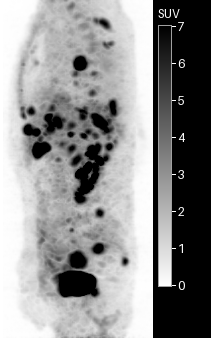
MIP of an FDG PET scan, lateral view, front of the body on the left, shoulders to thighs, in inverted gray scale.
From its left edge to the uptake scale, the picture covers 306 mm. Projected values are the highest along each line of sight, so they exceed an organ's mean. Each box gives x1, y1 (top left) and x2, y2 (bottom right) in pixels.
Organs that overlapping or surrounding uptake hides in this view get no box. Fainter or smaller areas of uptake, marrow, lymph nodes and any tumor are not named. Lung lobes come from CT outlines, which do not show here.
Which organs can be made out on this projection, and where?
Visible uptake, head to foot:
Heart: x1=26 y1=66 x2=83 y2=116; peak above SUV 7, the top of the scale
Kidney region: x1=69 y1=139 x2=108 y2=204; peak above SUV 7, the top of the scale
Focal uptake at the level of the chest, at x1=71 y1=54 x2=89 y2=71: peak above SUV 7, the top of the scale. An area of increased uptake lies at the level of the lower chest or upper abdomen, covering x1=73 y1=98 x2=118 y2=140; peak above SUV 7, the top of the scale. A focus of increased uptake lies at the level of the lower chest or upper abdomen, at x1=42 y1=113 x2=57 y2=127; peak above SUV 7, the top of the scale. There is a focus of increased uptake at the level of the pelvis (peak above SUV 7, the top of the scale), at x1=72 y1=196 x2=87 y2=204. A focus of increased uptake lies at the level of the pelvis, at x1=90 y1=241 x2=105 y2=255; peak above SUV 7, the top of the scale. There is a focus of increased uptake at the level of the pelvis (peak above SUV 7, the top of the scale), at x1=65 y1=249 x2=88 y2=269.
Further increased uptake at x1=22 y1=122 x2=41 y2=136 (peak above SUV 7, the top of the scale) lies outside the named organs, though on this projection it may overlap them. There is also increased uptake at x1=52 y1=263 x2=97 y2=297, x1=31 y1=140 x2=52 y2=159, x1=102 y1=142 x2=114 y2=162, x1=69 y1=152 x2=84 y2=167 and x1=94 y1=140 x2=102 y2=154 on this projection (highest among them: peak above SUV 7, the top of the scale).